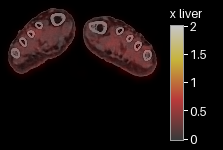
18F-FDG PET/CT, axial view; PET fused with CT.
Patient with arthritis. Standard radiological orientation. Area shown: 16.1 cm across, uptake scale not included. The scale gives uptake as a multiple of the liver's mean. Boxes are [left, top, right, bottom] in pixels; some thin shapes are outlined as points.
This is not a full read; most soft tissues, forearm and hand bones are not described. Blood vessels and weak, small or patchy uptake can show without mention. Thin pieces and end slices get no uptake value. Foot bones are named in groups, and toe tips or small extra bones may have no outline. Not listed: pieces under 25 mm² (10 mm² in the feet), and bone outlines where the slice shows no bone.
Ankle or foot level.
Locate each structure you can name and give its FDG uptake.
Left metatarsal bones: [89, 20, 106, 34] and [126, 35, 142, 50] and [143, 49, 151, 61] and [115, 28, 123, 34]. Right metatarsal bones at [50, 12, 65, 25] and [20, 29, 34, 45] and [11, 48, 19, 58] and [35, 22, 42, 28].